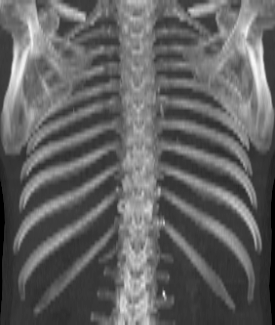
Thick-slab coronal CT projection of the posterior ribs.
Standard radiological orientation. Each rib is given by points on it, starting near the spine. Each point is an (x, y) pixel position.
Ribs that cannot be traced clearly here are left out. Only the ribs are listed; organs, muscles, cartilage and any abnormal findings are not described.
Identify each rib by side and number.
Right 1st rib: (107, 3) (87, 19)
Left 1st rib: (165, 3)
Right 2nd rib: (107, 16) (66, 38)
Left 2nd rib: (165, 13) (207, 33)
Right 3rd rib: (107, 31) (87, 37)
Left 3rd rib: (166, 32) (187, 33)
Right 4th rib: (108, 49)
Left 4th rib: (166, 47) (187, 47)
Right 5th rib: (108, 66) (87, 75)
Left 5th rib: (166, 66) (186, 67)
Right 6th rib: (108, 86) (88, 93) (67, 103)
Left 6th rib: (167, 80) (187, 82) (208, 93)
Right 7th rib: (109, 101) (88, 111) (67, 120)
Left 7th rib: (167, 101) (188, 103) (209, 110)
Right 8th rib: (109, 125) (89, 135) (68, 143)
Left 8th rib: (168, 122) (188, 126) (209, 135)
Right 9th rib: (109, 146) (89, 160) (68, 170)
Left 9th rib: (168, 143) (189, 151) (210, 162)
Right 10th rib: (109, 172) (89, 187) (68, 199)
Left 10th rib: (168, 168) (189, 180) (209, 191)
Right 11th rib: (109, 199) (89, 218) (67, 233)
Left 11th rib: (168, 196) (189, 210) (209, 223)
Right 12th rib: (109, 233) (87, 257) (65, 277)
Left 12th rib: (168, 228) (187, 249) (207, 273)